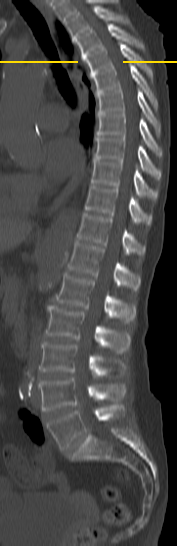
The yellow line on this side view shows where the following axial slice lies.
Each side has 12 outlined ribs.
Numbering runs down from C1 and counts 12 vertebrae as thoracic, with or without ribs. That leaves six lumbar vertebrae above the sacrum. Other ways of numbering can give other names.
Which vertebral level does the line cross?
Level: T5.
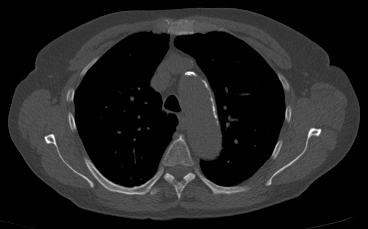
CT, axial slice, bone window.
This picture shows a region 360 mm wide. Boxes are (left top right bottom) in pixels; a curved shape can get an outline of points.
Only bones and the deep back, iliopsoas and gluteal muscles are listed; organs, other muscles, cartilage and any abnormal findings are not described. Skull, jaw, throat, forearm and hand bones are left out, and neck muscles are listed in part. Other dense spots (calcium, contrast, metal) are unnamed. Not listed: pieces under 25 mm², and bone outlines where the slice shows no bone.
On this slice:
T5: (165 135 193 166) and (165 175 194 197)
Part of T6: (165 173 173 178)
Left rib 3: (279 73 288 90)
Left rib 4: (285 107 290 123)
Left rib 5: (271 141 281 160)
Left rib 6: outline 194,167 205,179 217,186 247,187 236,192 215,193 196,175
Right rib 3: (80 59 96 75)
Right rib 4: (66 88 73 101)
Right rib 5: (69 113 76 132)
Right rib 6: outline 85,159 108,181 126,188 144,184 162,165 163,173 144,194 125,194 103,186 92,174
Sternum: (167 19 193 34)
Left scapula: outline 312,127 320,129 319,135 312,136 308,140 304,152 290,165 277,173 271,182 267,184 267,181 278,169 290,162 303,150 308,131
Right scapula: (44 134 93 186)
Left paraspinal muscles: (185 184 211 201)
Right paraspinal muscles: (149 185 174 201)